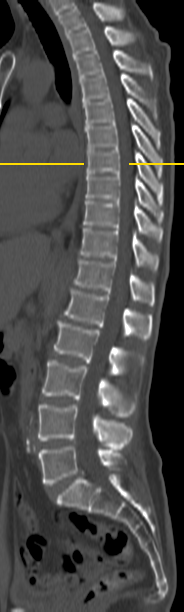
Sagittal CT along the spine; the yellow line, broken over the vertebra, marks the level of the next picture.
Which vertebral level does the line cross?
The line crosses the T8 vertebral body.
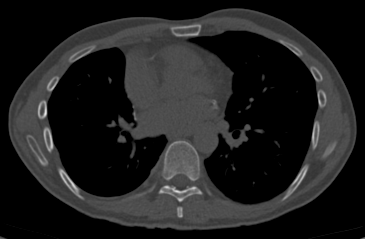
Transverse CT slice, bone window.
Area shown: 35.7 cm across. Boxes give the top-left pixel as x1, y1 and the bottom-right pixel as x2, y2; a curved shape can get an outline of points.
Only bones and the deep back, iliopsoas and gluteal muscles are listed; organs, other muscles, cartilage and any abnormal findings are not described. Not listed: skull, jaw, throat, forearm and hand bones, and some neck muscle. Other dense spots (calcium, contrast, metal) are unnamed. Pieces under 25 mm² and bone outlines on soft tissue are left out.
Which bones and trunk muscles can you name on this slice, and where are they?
Anatomy:
- Part of T7: x1=177 y1=206 x2=182 y2=216
- T8 vertebra: x1=163 y1=141 x2=199 y2=180 and x1=158 y1=184 x2=202 y2=200
- Left 4th rib: x1=280 y1=41 x2=302 y2=56
- Left 5th rib: x1=310 y1=67 x2=322 y2=82
- Left 6th rib: x1=318 y1=91 x2=325 y2=108
- Left 7th rib: x1=312 y1=121 x2=319 y2=148
- Left 8th rib: x1=281 y1=166 x2=306 y2=200
- Right 4th rib: x1=69 y1=46 x2=94 y2=62
- Right 5th rib: x1=47 y1=77 x2=57 y2=91
- Right 6th rib: x1=38 y1=101 x2=46 y2=119
- Right 7th rib: x1=44 y1=127 x2=52 y2=153
- Right 8th rib: x1=60 y1=169 x2=83 y2=199
- Right 9th rib: x1=129 y1=187 x2=152 y2=199
- Sternum: x1=170 y1=24 x2=201 y2=35
- Left scapula: x1=326 y1=145 x2=333 y2=153
- Right scapula: x1=28 y1=136 x2=46 y2=164
- Left deep back muscles: x1=186 y1=198 x2=226 y2=219
- Right deep back muscles: x1=137 y1=197 x2=174 y2=214